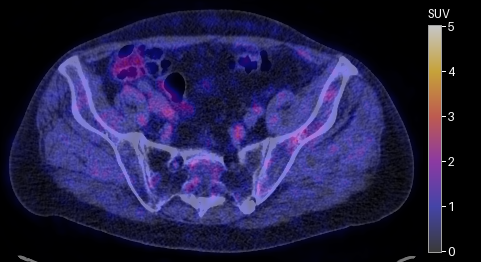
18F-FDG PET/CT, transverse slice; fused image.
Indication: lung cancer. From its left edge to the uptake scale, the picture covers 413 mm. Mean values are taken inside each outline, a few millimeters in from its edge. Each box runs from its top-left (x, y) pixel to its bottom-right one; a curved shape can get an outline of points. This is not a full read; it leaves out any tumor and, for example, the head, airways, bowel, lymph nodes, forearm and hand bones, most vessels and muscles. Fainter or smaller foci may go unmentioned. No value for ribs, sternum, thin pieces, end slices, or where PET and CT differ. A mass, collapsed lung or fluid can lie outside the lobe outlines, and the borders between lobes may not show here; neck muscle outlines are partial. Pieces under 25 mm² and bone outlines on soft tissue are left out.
Pelvic level.
Structures:
Left iliac artery: (255, 106) to (263, 114)
Right iliac artery: (155, 95) to (172, 116) and (138, 80) to (152, 91)
Left iliac vein: (244, 111) to (257, 125)
Right iliac vein: (149, 97) to (160, 113)
Left paraspinal muscles: (209, 206) to (235, 222); mean SUV 0.6
Right paraspinal muscles: (164, 201) to (195, 222); mean SUV 0.8
Left gluteus maximus: (255, 177) to (365, 225); mean SUV 0.7
Right gluteus maximus: (53, 171) to (141, 219); mean SUV 0.8
Left gluteus medius: (290, 94) to (380, 179); mean SUV 0.9
Right gluteus medius: (39, 114) to (117, 177); mean SUV 0.9
Left gluteus minimus: outline (350, 78) (358, 81) (361, 90) (349, 119) (337, 133) (304, 150) (307, 141) (332, 125); mean SUV 0.7
Right gluteus minimus: outline (61, 80) (66, 84) (72, 113) (104, 141) (104, 147) (76, 133) (65, 123) (56, 96) (56, 86); mean SUV 0.8
Left iliopsoas muscle: (265, 64) to (332, 134); mean SUV 0.9
Right iliopsoas muscle: (88, 77) to (146, 131); mean SUV 0.9
Left iliac bone: outline (341, 57) (345, 57) (357, 71) (346, 80) (334, 120) (326, 130) (298, 149) (291, 167) (274, 190) (258, 204) (256, 183) (267, 154) (267, 140) (294, 131) (310, 116) and (244, 200) to (254, 213); mean SUV 1.1
Right iliac bone: outline (73, 55) (77, 55) (80, 61) (98, 114) (116, 131) (140, 135) (138, 150) (146, 166) (148, 197) (152, 208) (157, 210) (145, 208) (133, 193) (112, 144) (73, 113) (72, 91) (67, 78) (59, 71) (59, 66); mean SUV 0.9
Sacrum: (139, 138) to (266, 216); mean SUV 0.8